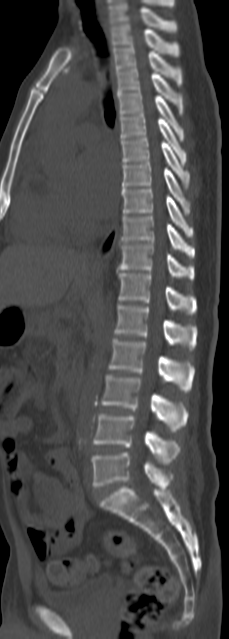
Sagittal CT following the curve of the spine, bone window.
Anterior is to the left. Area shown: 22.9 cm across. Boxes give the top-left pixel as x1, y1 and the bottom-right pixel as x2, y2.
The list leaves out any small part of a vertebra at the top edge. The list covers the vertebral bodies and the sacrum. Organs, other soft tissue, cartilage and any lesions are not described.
T1 at x1=110 y1=6 x2=125 y2=20. T2: x1=111 y1=25 x2=132 y2=44. The T3 vertebra is at x1=114 y1=48 x2=134 y2=68. The T4 vertebra is at x1=117 y1=71 x2=138 y2=89. T5: x1=119 y1=93 x2=141 y2=113. The T6 vertebra is at x1=122 y1=117 x2=144 y2=137. T7: x1=122 y1=141 x2=149 y2=161. T8: x1=123 y1=165 x2=151 y2=185. The T9 vertebra is at x1=123 y1=189 x2=152 y2=212. T10: x1=123 y1=219 x2=152 y2=239. T11: x1=122 y1=244 x2=152 y2=269. T12: x1=120 y1=273 x2=150 y2=299. L1: x1=117 y1=306 x2=148 y2=335. L2 at x1=111 y1=342 x2=144 y2=371. The L3 vertebra is at x1=102 y1=377 x2=138 y2=407. The L4 vertebra is at x1=95 y1=414 x2=133 y2=444. The L5 vertebra is at x1=94 y1=454 x2=129 y2=485. The sacrum and coccyx are at x1=99 y1=486 x2=200 y2=629.